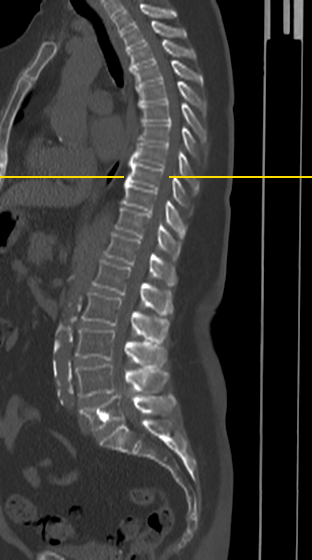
The yellow line on this side view shows where the following axial slice lies.
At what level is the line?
The line crosses the T9 vertebral body.
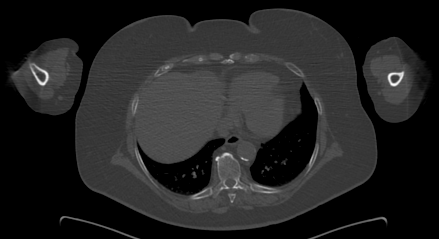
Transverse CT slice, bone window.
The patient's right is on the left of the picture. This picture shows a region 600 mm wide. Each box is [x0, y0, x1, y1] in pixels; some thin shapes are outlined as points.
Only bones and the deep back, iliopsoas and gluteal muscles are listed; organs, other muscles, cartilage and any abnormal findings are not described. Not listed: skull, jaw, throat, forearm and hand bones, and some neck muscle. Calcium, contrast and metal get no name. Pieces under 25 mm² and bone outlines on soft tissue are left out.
[{"structure": "part of T8", "location": "[228, 193, 235, 202]"}, {"structure": "T9", "location": "[212, 157, 250, 197]"}, {"structure": "left rib 6", "location": "[286, 63, 303, 76]"}, {"structure": "left rib 7", "location": "[314, 98, 321, 114]"}, {"structure": "left rib 8", "location": "[306, 144, 318, 174]"}, {"structure": "left rib 9", "location": "[248, 183, 279, 192]"}, {"structure": "right rib 6", "location": "[154, 65, 170, 76]"}, {"structure": "right rib 7", "location": "[131, 97, 138, 114]"}, {"structure": "right rib 8", "location": "[135, 148, 157, 187]"}, {"structure": "right rib 9", "location": "[191, 186, 213, 199]"}, {"structure": "sternum", "location": "[224, 56, 233, 62]"}, {"structure": "left humerus", "location": "[387, 71, 403, 86]"}, {"structure": "right humerus", "location": "[29, 63, 49, 85]"}, {"structure": "left paraspinal muscles", "location": "[236, 192, 270, 204]"}, {"structure": "right paraspinal muscles", "location": "[193, 194, 228, 209]"}]